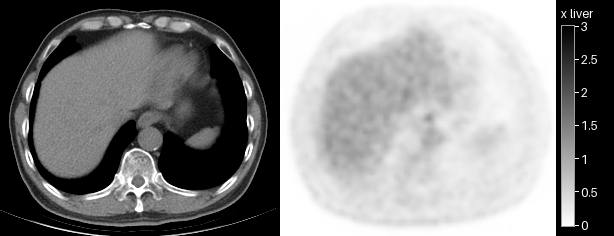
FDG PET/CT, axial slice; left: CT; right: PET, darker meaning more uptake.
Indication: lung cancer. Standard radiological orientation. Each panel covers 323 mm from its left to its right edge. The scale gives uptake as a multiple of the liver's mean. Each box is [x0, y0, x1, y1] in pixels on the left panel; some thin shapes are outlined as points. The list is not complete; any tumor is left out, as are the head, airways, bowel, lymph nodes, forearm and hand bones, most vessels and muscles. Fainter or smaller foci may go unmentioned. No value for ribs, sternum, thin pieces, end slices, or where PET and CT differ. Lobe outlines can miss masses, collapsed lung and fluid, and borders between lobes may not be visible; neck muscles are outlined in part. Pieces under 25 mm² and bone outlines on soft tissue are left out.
Level of the lung bases and upper abdomen.
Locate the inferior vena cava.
At [112, 111, 125, 124].
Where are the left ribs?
At [222, 47, 233, 59] and [243, 81, 250, 98] and [247, 115, 253, 130] and [245, 144, 252, 160] and outline 158,172 161,173 164,180 169,184 176,188 194,192 195,195 187,195 162,188 157,179 and [217, 177, 235, 192].
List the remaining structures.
Liver: [33, 32, 154, 174]; here 1.0 times the whole liver's mean
Right deep back muscles: [84, 197, 134, 212]; mean uptake 0.4 times the liver's
Spleen: [188, 129, 217, 147]
Right middle lobe: outline 67,38 71,38 76,46 43,74 40,73 45,61
Right ventricle: [155, 48, 179, 70]
Aorta: [137, 127, 162, 150]; mean uptake 0.9 times the liver's
Left lower lobe: [159, 74, 246, 188]; mean uptake 0.3 times the liver's
Left upper lobe: [211, 46, 237, 74]
Right ribs: [44, 48, 51, 57] and [26, 83, 33, 101] and [23, 119, 27, 136] and [26, 150, 32, 167] and [86, 175, 119, 198] and [43, 183, 64, 198]
Right lower lobe: outline 129,121 134,123 135,135 123,148 111,181 100,190 85,193 60,190 37,168 28,142 30,130 32,151 46,173 58,179 79,179 74,185 76,190 87,191 92,188 94,191 96,183 86,176 99,167 110,144 and [30, 74, 43, 124]; mean uptake 0.4 times the liver's
Vertebrae (parts of two levels): [114, 149, 161, 200] and [135, 197, 142, 211]; mean uptake 0.6 times the liver's
Stomach: [169, 102, 193, 124]
Myocardium: [163, 52, 198, 93]
Left deep back muscles: [144, 194, 198, 212]; mean uptake 0.3 times the liver's